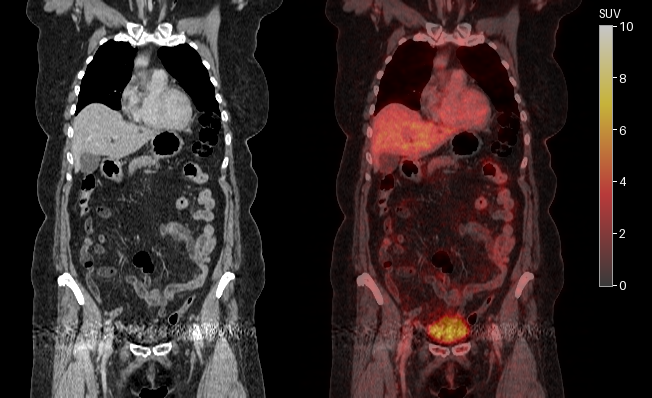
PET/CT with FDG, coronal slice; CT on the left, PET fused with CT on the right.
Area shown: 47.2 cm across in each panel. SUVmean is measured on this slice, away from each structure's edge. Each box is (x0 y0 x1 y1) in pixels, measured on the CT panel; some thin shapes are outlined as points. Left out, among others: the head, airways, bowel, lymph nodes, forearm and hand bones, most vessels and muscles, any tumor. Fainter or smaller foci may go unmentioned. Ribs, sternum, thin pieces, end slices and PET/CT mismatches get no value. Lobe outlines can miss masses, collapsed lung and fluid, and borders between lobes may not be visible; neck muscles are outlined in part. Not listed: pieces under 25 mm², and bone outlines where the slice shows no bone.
The plane lies in the front part of the trunk.
Outlined structures:
- Bladder: (137 327 166 343); SUV up to 6.9 here
- Gallbladder: (79 152 99 174); mean SUV 1.6
- Liver: (71 103 160 172); mean SUV 3.7
- Middle lobe of the right lung: (76 71 127 112); mean SUV 0.7
- Upper lobe of the left lung: (158 43 218 114); mean SUV 0.6
- Upper lobe of the right lung: (86 41 136 80); mean SUV 0.7
- Pancreas: (128 156 158 174); mean SUV 1.7
- Stomach with its contents: (151 131 183 159) and (104 163 121 179); mean SUV 0.3
- Heart muscle: (156 86 191 129); mean SUV 2.4
- Right atrium: (122 81 138 102) and (130 107 141 115); mean SUV 1.7
- Left ventricle: (164 92 187 125); mean SUV 2.8
- Right ventricle: (131 75 166 129); mean SUV 2.6
- Aorta: (134 56 147 65)
- Left iliac or femoral artery: (193 323 201 344)
- Right iliac or femoral artery: (103 319 110 337) and (99 340 103 348)
- Left iliac or femoral vein: (190 336 193 339)
- Right iliac or femoral vein: (104 327 113 348)
- Portal or splenic vein: (112 135 117 140)
- Pulmonary artery: (153 69 165 76)
- Left gluteus minimus: (223 285 228 292)
- Right gluteus minimus: (65 287 75 313); mean SUV 0.8
- Left iliopsoas muscle: (200 282 218 324); mean SUV 1.1
- Right iliopsoas muscle: (84 293 102 344); mean SUV 1.0
- Left pelvic bone: (217 272 234 297) and (153 344 171 356); mean SUV 2.2
- Right pelvic bone: outline 64,272 67,272 74,280 83,298 83,303 79,303 70,286 57,282 57,278 and (130 344 150 358); mean SUV 2.0
- Left clavicle: (158 23 171 37); mean SUV 1.3
- Right clavicle: (127 23 142 38); mean SUV 1.4
- Sternum: (137 32 165 44)
- Right ribs: (114 34 127 40) and (100 39 105 44) and (86 56 91 63) and (78 71 83 78) and (75 86 78 95) and (71 105 75 114) and (68 128 72 136) and (67 152 72 162) and (66 175 70 179)
- Left ribs: (174 34 183 44) and (189 43 196 50) and (202 60 208 68) and (210 77 216 85) and (216 94 220 102) and (221 111 226 121) and (225 135 230 144) and (222 158 227 166)